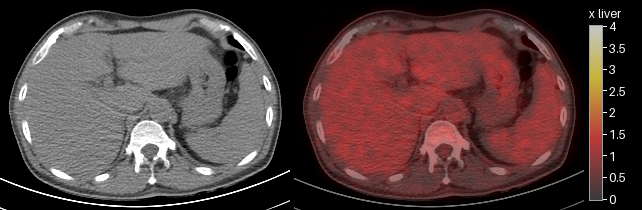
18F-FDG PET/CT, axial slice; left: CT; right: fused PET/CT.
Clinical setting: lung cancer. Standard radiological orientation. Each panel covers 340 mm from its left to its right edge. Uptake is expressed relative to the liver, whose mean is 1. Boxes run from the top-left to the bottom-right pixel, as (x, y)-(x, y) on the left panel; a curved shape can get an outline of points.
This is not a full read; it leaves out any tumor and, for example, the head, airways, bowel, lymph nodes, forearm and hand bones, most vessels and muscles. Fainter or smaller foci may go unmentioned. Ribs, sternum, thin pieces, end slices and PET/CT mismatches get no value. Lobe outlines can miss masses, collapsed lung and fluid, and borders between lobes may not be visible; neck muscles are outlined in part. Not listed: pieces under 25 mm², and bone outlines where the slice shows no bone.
Abdominal level.
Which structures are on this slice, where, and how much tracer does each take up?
On this slice:
Liver: (26, 32)-(209, 173); mean uptake on this slice 1.0 times the whole liver's mean
Upper lobe of the left lung: (231, 40)-(236, 44)
Spleen: (186, 65)-(264, 162); about 1.0 x liver
Stomach with its contents: (179, 52)-(225, 127); about 0.9 x liver
Aorta: (149, 99)-(171, 121); about 0.8 x liver
IVC: (121, 106)-(131, 115)
Portal or splenic vein: (104, 76)-(112, 88) and (91, 87)-(100, 89)
Left paraspinal muscles: (158, 160)-(202, 187); about 0.4 x liver
Right paraspinal muscles: (103, 164)-(147, 189); about 0.4 x liver
Vertebrae (parts of two levels): (129, 121)-(172, 171) and (149, 176)-(154, 183)
Right ribs: (33, 45)-(46, 63) and (19, 84)-(26, 100) and (22, 121)-(30, 142) and (51, 168)-(70, 179) and (95, 174)-(108, 180)
Left ribs: (241, 40)-(256, 59) and (263, 76)-(270, 90) and (266, 108)-(271, 125) and (239, 151)-(255, 165) and (196, 168)-(211, 174)